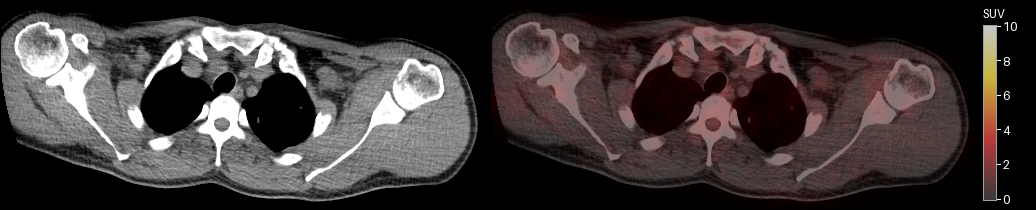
PET/CT with FDG, transverse slice; CT on the left, PET fused with CT on the right.
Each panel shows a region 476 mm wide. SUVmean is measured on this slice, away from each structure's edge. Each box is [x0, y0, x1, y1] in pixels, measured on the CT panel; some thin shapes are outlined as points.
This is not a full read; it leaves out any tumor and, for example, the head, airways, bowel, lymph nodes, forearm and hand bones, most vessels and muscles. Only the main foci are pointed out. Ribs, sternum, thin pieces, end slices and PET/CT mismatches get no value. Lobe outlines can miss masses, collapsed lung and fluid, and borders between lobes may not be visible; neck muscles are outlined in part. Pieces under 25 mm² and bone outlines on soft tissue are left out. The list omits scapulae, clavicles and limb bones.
The slice passes through the thoracic inlet.
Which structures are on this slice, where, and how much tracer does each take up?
Structures:
Left upper lobe: [243, 75, 314, 149]; SUVmean about 0.5
Right upper lobe: [143, 64, 214, 132]; SUVmean about 0.5
Left deep back muscles: [223, 140, 254, 169]; SUVmean about 0.5
Right deep back muscles: [180, 135, 214, 166]; SUVmean about 0.5
Sternum: [201, 27, 265, 54]
Vertebra: outline 227,101 237,105 235,123 243,132 244,139 232,134 222,140 216,163 215,140 211,134 199,133 196,128 206,122 212,105
Right ribs: outline 179,43 182,44 182,52 176,62 163,66 148,85 144,86 153,67 160,64 167,50 and [198, 106, 207, 118] and [129, 109, 143, 126] and [151, 138, 171, 148]
Left ribs: outline 283,47 293,53 297,71 305,77 303,88 296,75 284,72 280,68 280,61 283,60 and [239, 110, 247, 125] and [312, 115, 330, 135] and [275, 153, 300, 163]